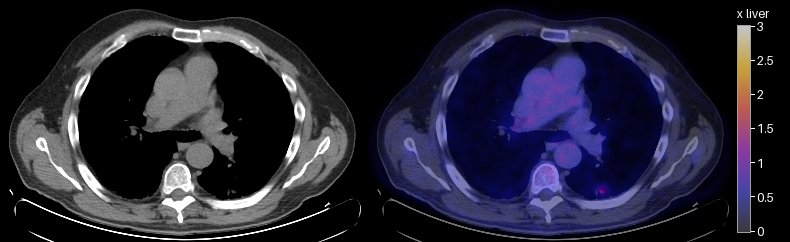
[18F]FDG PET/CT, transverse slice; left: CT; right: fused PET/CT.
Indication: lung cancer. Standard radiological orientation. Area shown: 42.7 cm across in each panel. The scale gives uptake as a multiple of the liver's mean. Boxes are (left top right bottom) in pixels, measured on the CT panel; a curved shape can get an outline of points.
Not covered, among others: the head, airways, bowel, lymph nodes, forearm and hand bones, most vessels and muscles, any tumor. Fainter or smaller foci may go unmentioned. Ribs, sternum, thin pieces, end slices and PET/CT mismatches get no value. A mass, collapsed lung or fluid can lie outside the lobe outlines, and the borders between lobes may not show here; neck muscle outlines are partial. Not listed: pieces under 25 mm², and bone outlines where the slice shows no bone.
Chest.
Left lower lobe (199 144 280 199): mean uptake 0.3 times the liver's. Right lower lobe, (96 143 176 199), mean uptake 0.3 times the liver's. Left upper lobe (206 42 292 158): mean uptake 0.2 times the liver's. The right upper lobe is at (78 37 186 170), mean uptake 0.2 times the liver's. The aorta is at (154 71 184 100) and (186 143 213 168), mean uptake 0.7 times the liver's. The pulmonary artery is at (156 56 212 127) and (198 119 231 149), mean uptake 0.7 times the liver's. The left deep back muscles are at (184 203 214 219), mean uptake 0.3 times the liver's. Right deep back muscles (145 206 175 220): mean uptake 0.3 times the liver's. Left scapula at outline 327,137 329,140 327,148 315,156 307,164 303,172 285,186 285,183 299,173 304,165 314,157 320,143. Right scapula at outline 39,138 45,140 52,161 70,178 76,181 80,188 63,175 52,163 48,154 37,146 36,141. The sternum is at (173 28 201 42). Vertebrae (parts of two levels) (164 164 189 193) and (163 197 193 211) and (178 214 181 221): mean uptake 0.7 times the liver's. Right ribs: (103 46 115 55) and (74 75 89 97) and (68 116 77 146) and outline 79,165 85,167 98,183 101,188 99,192 102,197 86,182. Left ribs at (282 75 295 91) and (295 104 304 121) and (286 137 299 163) and (192 187 195 194) and outline 267,187 268,191 260,199 247,206 215,208 206,200 239,201 250,198.